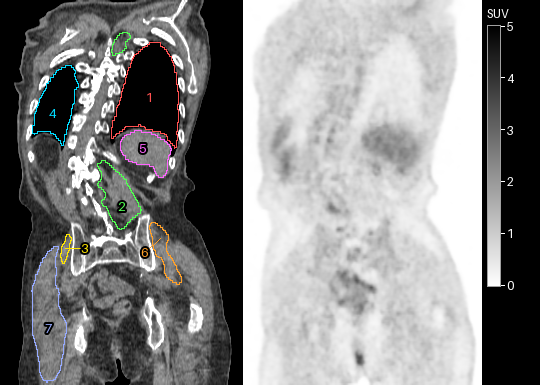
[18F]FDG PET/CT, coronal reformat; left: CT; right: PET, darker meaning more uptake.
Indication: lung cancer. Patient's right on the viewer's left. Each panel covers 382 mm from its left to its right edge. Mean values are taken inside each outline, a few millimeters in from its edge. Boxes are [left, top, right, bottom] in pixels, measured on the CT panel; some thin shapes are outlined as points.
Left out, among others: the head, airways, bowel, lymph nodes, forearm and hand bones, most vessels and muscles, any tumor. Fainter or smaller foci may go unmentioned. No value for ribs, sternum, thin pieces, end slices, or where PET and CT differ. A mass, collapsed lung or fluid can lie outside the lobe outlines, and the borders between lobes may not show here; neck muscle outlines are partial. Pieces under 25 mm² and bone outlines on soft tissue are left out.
The plane lies in the back part of the trunk.
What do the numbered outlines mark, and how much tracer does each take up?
1: lower lobe of the left lung, mean SUV 0.5
2: left paraspinal muscles, mean SUV 0.8
3: right gluteus medius, mean SUV 0.7
4: lower lobe of the right lung, mean SUV 0.6
5: spleen, mean SUV 2.1
6: left gluteus medius, mean SUV 0.8
7: right gluteus maximus, mean SUV 0.9
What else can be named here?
Right paraspinal muscles: [56, 190, 100, 231] and [86, 33, 105, 64]; mean SUV 0.9
Left gluteus maximus: [175, 243, 210, 305] and [175, 338, 201, 384]; mean SUV 0.8
Right psoas muscle: [61, 156, 64, 166]
Left iliac bone: [134, 214, 154, 270]; mean SUV 1.3
Left pelvic bone: [143, 297, 163, 349]; mean SUV 1.1
Right iliac bone: [70, 223, 85, 275]; mean SUV 1.3
Right ischium: [75, 323, 85, 352]; mean SUV 1.1
Right pelvic bone: [82, 309, 87, 321]
Sacrum: [83, 234, 140, 270]; mean SUV 1.3
Left femur: [188, 304, 202, 333]; mean SUV 0.3
Left scapula: outline 182,0 185,0 185,3 173,19 173,24 182,35 187,46 188,59 192,65 195,79 195,92 189,92 188,90 191,65 188,61 185,44 178,33 164,20 152,20 149,24 144,22 144,19 148,21 151,18 170,18
Right scapula: [62, 30, 72, 41]
Vertebrae (parts of 13 levels): [107, 39, 110, 46] and [105, 47, 109, 57] and [88, 51, 93, 59] and [116, 54, 124, 62] and [100, 58, 117, 69] and [87, 69, 104, 82] and [108, 69, 117, 80] and [90, 81, 99, 94] and [108, 86, 111, 97] and [83, 95, 93, 112] and [101, 104, 106, 117] and [72, 116, 85, 131] and [95, 121, 99, 133] and [68, 135, 76, 148] and [84, 137, 97, 162] and [90, 153, 94, 162] and [68, 156, 94, 185] and [94, 169, 98, 178] and [72, 176, 77, 187] and [86, 183, 91, 194] and [66, 188, 69, 192] and [82, 199, 85, 203] and [92, 199, 100, 215] and [101, 213, 107, 224] and [106, 225, 112, 235]; mean SUV 1.2
Right ribs: outline 69,49 78,49 82,52 67,57 50,68 54,58 58,54 64,53 and [76, 63, 88, 73] and [39, 77, 47, 89] and [81, 77, 89, 87] and [79, 93, 87, 104] and [29, 100, 36, 113] and [26, 125, 31, 140] and [28, 151, 32, 161]
Left ribs: outline 152,28 158,28 161,32 168,35 174,45 169,43 166,39 161,38 157,34 151,32 and [134, 39, 147, 45] and [125, 51, 132, 59] and [173, 56, 182, 69] and [119, 65, 124, 75] and [178, 79, 183, 92] and [113, 83, 119, 92] and [108, 102, 113, 110] and [179, 104, 184, 117] and [101, 123, 107, 131] and [178, 130, 183, 143] and [104, 151, 115, 161] and [169, 158, 174, 168] and [147, 174, 153, 182]